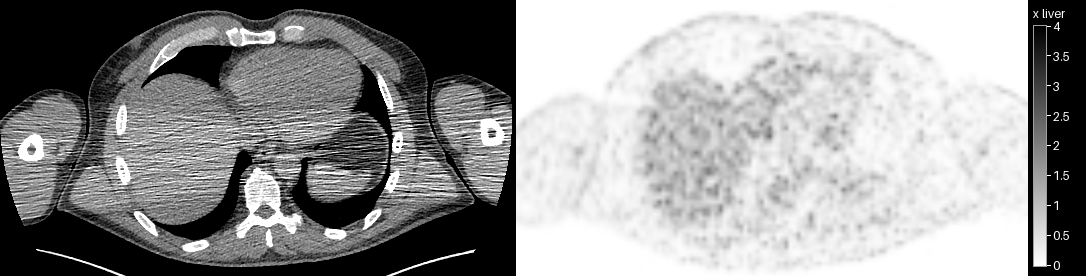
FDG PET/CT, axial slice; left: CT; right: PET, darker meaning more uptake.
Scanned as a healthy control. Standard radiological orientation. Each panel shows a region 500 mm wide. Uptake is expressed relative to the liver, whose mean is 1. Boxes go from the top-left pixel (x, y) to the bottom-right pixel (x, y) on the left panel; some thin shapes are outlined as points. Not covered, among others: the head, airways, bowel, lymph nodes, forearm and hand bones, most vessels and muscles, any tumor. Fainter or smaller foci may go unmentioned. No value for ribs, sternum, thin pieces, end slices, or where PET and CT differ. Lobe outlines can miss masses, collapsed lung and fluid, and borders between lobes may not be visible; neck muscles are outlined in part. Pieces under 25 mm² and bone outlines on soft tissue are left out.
Level of the lung bases and upper abdomen.
| Structure | Location | Uptake |
|---|---|---|
| liver | (126, 75) to (235, 223) | mean uptake on this slice 1.0 times the whole liver's mean |
| left lower lobe | outline (388, 124) (392, 136) (389, 172) (369, 212) (360, 220) (341, 227) (324, 226) (308, 217) (293, 197) (293, 188) (301, 178) (302, 159) (315, 156) (318, 145) (323, 148) (309, 175) (313, 195) (321, 199) (357, 195) (372, 187) (384, 172) (388, 141) (382, 125) | mean uptake 0.4 times the liver's |
| right lower lobe | outline (239, 152) (246, 152) (251, 163) (238, 176) (234, 209) (225, 223) (203, 238) (179, 237) (156, 224) (183, 224) (214, 208) (226, 190) | mean uptake 0.4 times the liver's |
| right middle lobe | (147, 46) to (232, 88) | mean uptake 0.1 times the liver's |
| left upper lobe | (355, 66) to (389, 126) | mean uptake 0.2 times the liver's |
| spleen | (316, 164) to (364, 192) | mean uptake 0.7 times the liver's |
| myocardium | outline (332, 51) (347, 54) (356, 63) (360, 76) (356, 98) (328, 135) (307, 144) (289, 142) (278, 132) (275, 108) (304, 66) | mean uptake 0.6 times the liver's |
| right atrium | (240, 106) to (267, 127) | mean uptake 0.8 times the liver's |
| left ventricle | (291, 59) to (351, 129) | mean uptake 0.6 times the liver's |
| right ventricle | (231, 48) to (327, 113) | mean uptake 0.8 times the liver's |
| aorta | (275, 155) to (301, 180) | mean uptake 0.8 times the liver's |
| inferior vena cava | (235, 129) to (260, 149) | mean uptake 1.0 times the liver's |
| left deep back muscles | (274, 227) to (320, 250) | mean uptake 0.4 times the liver's |
| right deep back muscles | (215, 228) to (263, 253) | mean uptake 0.3 times the liver's |
| left humerus | (480, 118) to (504, 145) | mean uptake 0.3 times the liver's |
| right humerus | (18, 134) to (43, 161) | mean uptake 0.2 times the liver's |
| sternum | (240, 29) to (275, 44) | - |
| vertebrae (parts of two levels) | (244, 168) to (280, 210) and (237, 213) to (294, 236) and (266, 231) to (271, 246) | mean uptake 0.9 times the liver's |
| right ribs | (152, 49) to (171, 70) and (117, 105) to (125, 132) and (117, 157) to (128, 182) and (134, 211) to (156, 235) and (183, 240) to (207, 250) | - |
| left ribs | (377, 74) to (393, 109) and (392, 133) to (402, 152) and (386, 171) to (399, 192) and (365, 210) to (380, 227) and (326, 230) to (345, 238) | - |